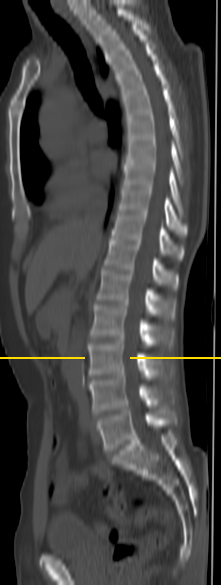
Sagittal CT along the spine; the yellow line, broken over the vertebra, marks the level of the next picture.
The slice is at L3.
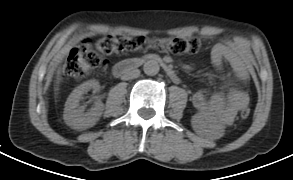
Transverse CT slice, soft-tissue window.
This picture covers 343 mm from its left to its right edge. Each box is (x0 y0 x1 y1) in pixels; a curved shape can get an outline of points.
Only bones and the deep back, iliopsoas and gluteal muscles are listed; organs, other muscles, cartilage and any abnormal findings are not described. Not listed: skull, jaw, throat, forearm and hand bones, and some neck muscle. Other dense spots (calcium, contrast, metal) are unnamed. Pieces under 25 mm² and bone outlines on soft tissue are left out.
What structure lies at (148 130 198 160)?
Left paraspinal muscles.
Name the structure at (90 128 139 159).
Right paraspinal muscles.
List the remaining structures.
L3: outline 141,80 162,83 163,115 181,130 170,125 157,126 151,123 145,131 140,151 143,127 138,121 128,125 125,121 113,125 111,123 127,113 131,91
Right psoas muscle: (106 84 125 115)
Left psoas muscle: (169 87 184 119)